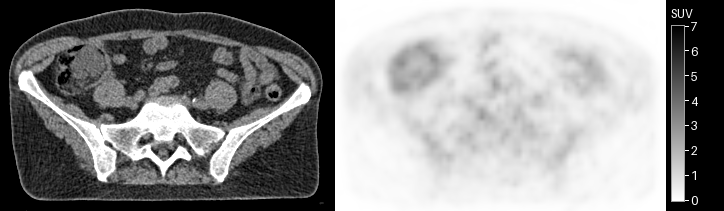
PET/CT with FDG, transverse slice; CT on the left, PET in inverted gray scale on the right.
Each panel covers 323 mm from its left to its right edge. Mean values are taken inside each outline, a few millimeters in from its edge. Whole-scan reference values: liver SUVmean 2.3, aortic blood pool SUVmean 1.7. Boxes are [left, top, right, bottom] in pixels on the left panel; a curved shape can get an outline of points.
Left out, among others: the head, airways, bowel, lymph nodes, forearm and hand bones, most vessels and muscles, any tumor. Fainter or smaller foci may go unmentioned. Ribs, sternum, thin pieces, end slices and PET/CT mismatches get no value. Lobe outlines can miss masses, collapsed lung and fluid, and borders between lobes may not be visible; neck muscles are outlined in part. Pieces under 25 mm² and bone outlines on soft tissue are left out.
Pelvic level.
| Structure | Location | Uptake |
|---|---|---|
| left iliac artery | [193, 99, 206, 107] | - |
| right iliac artery | [134, 90, 144, 98] | - |
| left iliac vein | [179, 96, 193, 107] | - |
| right iliac vein | [125, 96, 139, 107] | - |
| left deep back muscles | [168, 162, 204, 186] | SUVmean 0.6 |
| right deep back muscles | [117, 162, 156, 184] | SUVmean 0.7 |
| right gluteus maximus | [80, 165, 89, 170] | - |
| left gluteus medius | outline 297,107 300,108 298,117 280,137 257,150 244,163 234,164 237,150 251,134 | SUVmean 0.5 |
| right gluteus medius | outline 31,99 49,108 78,134 89,148 89,160 79,157 45,124 31,106 | SUVmean 0.5 |
| left psoas | [204, 81, 235, 109] | SUVmean 0.8 |
| left iliacus | [231, 105, 272, 124] | - |
| right psoas | [94, 81, 124, 106] | SUVmean 0.9 |
| right iliacus | outline 48,94 53,94 65,102 76,105 89,118 80,118 62,109 48,97 | - |
| left ilium | outline 302,82 309,87 309,100 248,133 233,151 223,181 217,181 210,174 210,161 230,130 252,124 272,113 293,95 | SUVmean 1.3 |
| right ilium | outline 22,70 32,71 39,89 57,107 98,127 104,144 115,151 115,169 106,181 97,178 93,154 79,131 32,93 20,89 19,74 | SUVmean 1.3 |
| sacrum | [100, 102, 224, 175] | SUVmean 1.5 |